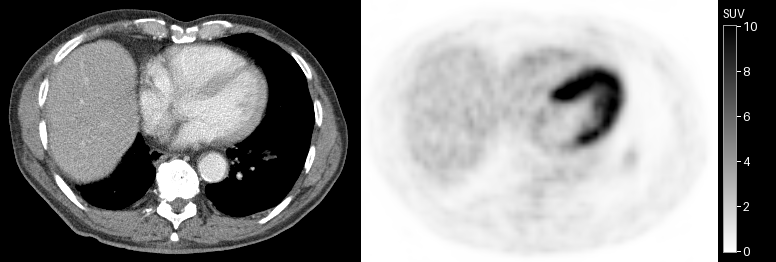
[18F]FDG PET/CT, transverse slice; CT on the left, PET in inverted gray scale on the right.
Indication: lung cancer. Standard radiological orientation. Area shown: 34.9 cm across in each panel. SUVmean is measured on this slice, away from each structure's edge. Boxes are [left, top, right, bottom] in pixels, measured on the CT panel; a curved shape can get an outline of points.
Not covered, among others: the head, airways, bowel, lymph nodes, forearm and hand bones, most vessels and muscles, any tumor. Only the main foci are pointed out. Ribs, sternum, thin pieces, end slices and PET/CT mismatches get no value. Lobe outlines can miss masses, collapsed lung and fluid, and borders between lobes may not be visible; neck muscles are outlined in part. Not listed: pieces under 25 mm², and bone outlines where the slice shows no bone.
Level of the lung bases and upper abdomen.
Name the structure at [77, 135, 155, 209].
Right lower lobe, SUVmean about 0.6, well below the liver.
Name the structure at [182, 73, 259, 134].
Left ventricle, SUVmean about 5.7, well above the liver.
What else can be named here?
Right ribs: [54, 38, 79, 61] and [39, 81, 47, 106] and [40, 122, 45, 149] and [56, 176, 84, 209]
Left ribs: [293, 53, 310, 78] and [314, 101, 321, 126] and [305, 147, 313, 172] and [259, 198, 289, 223]
Left lower lobe: [205, 124, 312, 215]; SUVmean about 0.5, well below the liver
Right deep back muscles: [117, 216, 170, 238]; SUVmean about 1.0
Right ventricle: [149, 44, 245, 95]; SUVmean about 2.6, above the liver
Aorta: [199, 152, 227, 181]; SUVmean about 1.8, similar to the liver
Liver: [46, 41, 138, 180]; SUVmean about 2.1
Left deep back muscles: [182, 218, 233, 240]; SUVmean about 0.8
Left upper lobe: [225, 33, 313, 129]; SUVmean about 0.4, well below the liver
Sternum: [172, 28, 194, 42]
Left atrium: [171, 115, 219, 146]; SUVmean about 2.0, similar to the liver
Vertebrae (parts of three levels): [157, 161, 198, 200] and [160, 203, 168, 208] and [185, 203, 195, 209] and [157, 209, 195, 228] and [171, 233, 176, 240]
Right atrium: [136, 70, 170, 135]; SUVmean about 2.2, similar to the liver
Myocardium: outline 243,64 258,67 264,73 269,82 269,103 259,125 250,134 236,140 223,140 220,135 242,126 253,115 260,94 256,76 248,72 239,75 204,97 186,93 206,76; SUVmean about 7.9, well above the liver